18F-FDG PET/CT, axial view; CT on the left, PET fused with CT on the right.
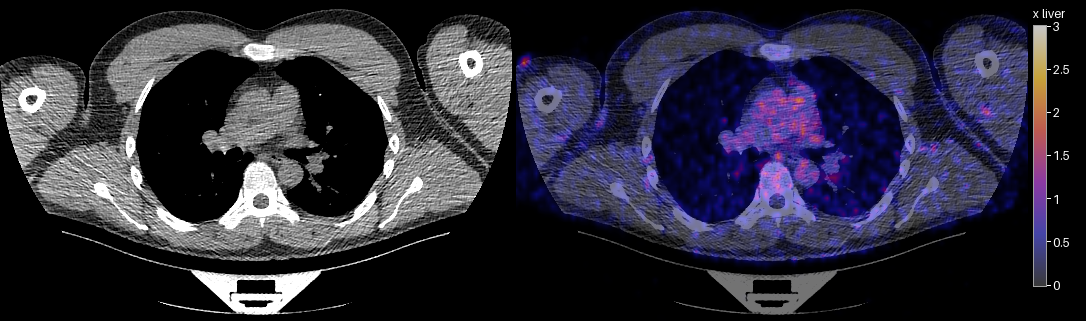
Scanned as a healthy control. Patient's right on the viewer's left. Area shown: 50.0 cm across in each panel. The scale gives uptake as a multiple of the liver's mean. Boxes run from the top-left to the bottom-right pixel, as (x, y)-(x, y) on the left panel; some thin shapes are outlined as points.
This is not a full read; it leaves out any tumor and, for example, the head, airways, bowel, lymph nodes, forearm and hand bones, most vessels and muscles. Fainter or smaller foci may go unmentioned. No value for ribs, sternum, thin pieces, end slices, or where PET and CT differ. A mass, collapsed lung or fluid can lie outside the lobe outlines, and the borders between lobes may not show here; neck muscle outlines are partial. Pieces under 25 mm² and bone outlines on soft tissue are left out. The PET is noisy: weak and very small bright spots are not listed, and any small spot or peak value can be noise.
The slice passes through the chest.
| Structure | Location | Uptake |
|---|---|---|
| left lower lobe | (287, 169)-(366, 216) | mean uptake 0.5 times the liver's |
| right lower lobe | (156, 155)-(251, 220) | mean uptake 0.4 times the liver's |
| left upper lobe | (276, 59)-(386, 191) | mean uptake 0.3 times the liver's |
| right upper lobe | (138, 52)-(257, 193) | mean uptake 0.2 times the liver's |
| aorta | (238, 91)-(269, 118) and (278, 160)-(303, 187) | mean uptake 1.0 times the liver's |
| pulmonary artery | outline (280, 86) (294, 87) (299, 93) (296, 111) (288, 122) (251, 145) (232, 146) (223, 151) (215, 148) (214, 141) (218, 137) (240, 132) (267, 117) (272, 109) (272, 97) and (315, 164)-(322, 171) | mean uptake 0.9 times the liver's |
| left deep back muscles | (268, 217)-(305, 239) | mean uptake 0.3 times the liver's |
| right deep back muscles | (220, 217)-(259, 242) | mean uptake 0.3 times the liver's |
| left humerus | (459, 50)-(482, 77) | mean uptake 0.1 times the liver's |
| right humerus | (18, 87)-(45, 112) | mean uptake 0.2 times the liver's |
| left scapula | (380, 177)-(422, 226) | - |
| right scapula | outline (98, 182) (105, 185) (118, 207) (130, 218) (146, 228) (137, 226) (125, 217) (110, 199) (99, 195) (94, 188) | - |
| sternum | (245, 44)-(276, 59) | - |
| vertebra | outline (257, 163) (270, 167) (276, 180) (276, 202) (291, 210) (297, 219) (292, 222) (279, 213) (267, 216) (246, 214) (233, 228) (228, 228) (229, 217) (246, 202) (243, 186) (246, 170) | mean uptake 0.8 times the liver's |
| right ribs | (137, 78)-(153, 108) and (126, 137)-(134, 156) and (131, 166)-(140, 188) and (218, 190)-(244, 224) and outline (157, 207) (172, 217) (187, 223) (191, 229) (178, 229) (169, 225) (165, 220) (161, 219) (157, 213) | - |
| left ribs | (378, 97)-(390, 119) and (391, 135)-(397, 151) and (385, 160)-(393, 177) and (278, 189)-(290, 209) and (338, 192)-(376, 225) | - |